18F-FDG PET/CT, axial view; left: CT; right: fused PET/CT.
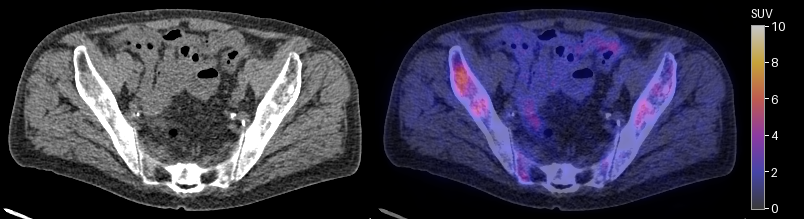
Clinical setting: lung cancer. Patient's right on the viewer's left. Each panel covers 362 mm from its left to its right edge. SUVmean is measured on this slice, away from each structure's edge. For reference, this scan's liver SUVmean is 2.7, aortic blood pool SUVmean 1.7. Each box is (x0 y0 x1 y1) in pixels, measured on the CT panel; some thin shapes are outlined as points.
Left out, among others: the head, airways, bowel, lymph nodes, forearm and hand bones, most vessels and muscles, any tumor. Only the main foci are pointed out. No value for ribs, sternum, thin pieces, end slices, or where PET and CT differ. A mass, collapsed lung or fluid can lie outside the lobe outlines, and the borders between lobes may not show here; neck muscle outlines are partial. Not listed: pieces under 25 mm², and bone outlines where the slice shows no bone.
Pelvic level.
The left iliac artery is at (238 71 246 83). The right iliac artery is at (133 61 141 70). The left iliac vein is at (231 82 246 103). Right iliac vein at (127 73 138 90). Left gluteus maximus, outline 330,136 337,138 340,145 332,157 281,173 254,186 247,183 251,174 269,164 282,151 310,139, SUVmean 1.0. Right gluteus maximus, outline 33,130 69,134 100,148 134,174 138,183 127,183 97,167 39,149 30,138, SUVmean 0.8. The left gluteus medius is at outline 328,62 340,70 346,87 337,129 326,135 312,135 276,146 288,125 302,111 321,100, SUVmean 1.1. The right gluteus medius is at outline 44,59 47,61 47,80 53,92 90,127 104,134 107,143 75,130 56,132 39,129 31,123 28,116 31,76 36,65, SUVmean 1.1. Left gluteus minimus outline 312,57 323,61 317,90 291,120 284,121 285,114 304,89 305,65: SUVmean 1.0. The right gluteus minimus is at outline 56,53 66,54 70,83 92,111 95,121 79,112 59,90 51,72, SUVmean 1.1. Left iliopsoas, (244 37 304 92), SUVmean 1.3. The right iliopsoas is at outline 74,36 87,37 107,56 124,54 129,57 132,69 117,89 111,89 105,83 87,50 71,43, SUVmean 1.2. The left ilium is at outline 290,53 297,54 301,64 297,98 281,117 255,163 239,177 239,156 245,133 255,121 259,104, SUVmean 2.5. Right ilium, outline 78,47 86,50 93,69 109,87 124,121 132,128 137,150 137,163 132,166 125,163 110,134 76,87 73,57, SUVmean 1.8 away from the foci. Sacrum, (164 164 206 192) and outline 242,134 234,178 224,187 208,184 218,178 219,170 216,167 230,160 239,146 and (138 147 158 183), SUVmean 1.6.
There is a focus of increased uptake in the right ilium (peak SUV 5.8 in this picture), at (79 65 94 94). There is a focus of increased uptake in the right ilium (peak SUV 4.7 in this picture), at (98 101 111 114).